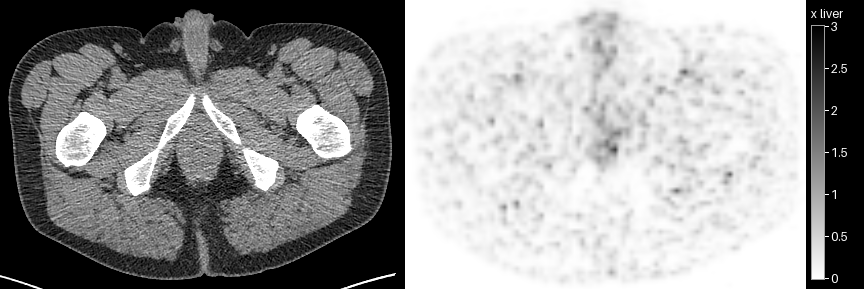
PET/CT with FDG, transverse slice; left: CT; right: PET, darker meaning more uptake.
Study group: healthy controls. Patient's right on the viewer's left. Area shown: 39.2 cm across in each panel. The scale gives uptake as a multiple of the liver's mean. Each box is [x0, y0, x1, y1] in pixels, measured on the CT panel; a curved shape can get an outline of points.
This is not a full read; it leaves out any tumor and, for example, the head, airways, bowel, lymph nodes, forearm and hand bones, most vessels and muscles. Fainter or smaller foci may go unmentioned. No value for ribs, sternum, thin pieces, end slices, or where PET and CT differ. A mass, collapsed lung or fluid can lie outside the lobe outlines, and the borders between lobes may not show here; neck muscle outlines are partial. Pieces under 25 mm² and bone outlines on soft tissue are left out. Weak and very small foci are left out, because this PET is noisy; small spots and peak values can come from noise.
Pelvis.
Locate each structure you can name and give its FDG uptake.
On this slice:
- Left gluteus maximus: [225, 161, 360, 251]; about 0.2 x liver
- Right gluteus maximus: [43, 171, 179, 256]; about 0.2 x liver
- Left iliopsoas muscle: [291, 87, 312, 110]; about 0.2 x liver
- Right iliopsoas muscle: [87, 94, 107, 116]; about 0.3 x liver
- Left ischium and pubis: outline 204,92 232,121 240,149 250,149 278,163 275,179 267,190 256,185 240,149 220,133 208,116 202,103; about 0.4 x liver
- Right ischium and pubis: outline 190,94 195,100 189,116 159,149 149,188 136,196 128,190 125,169 156,150 168,118 184,105; about 0.3 x liver
- Left femur: [296, 105, 351, 158]; about 0.2 x liver
- Right femur: [55, 112, 106, 166]; about 0.2 x liver